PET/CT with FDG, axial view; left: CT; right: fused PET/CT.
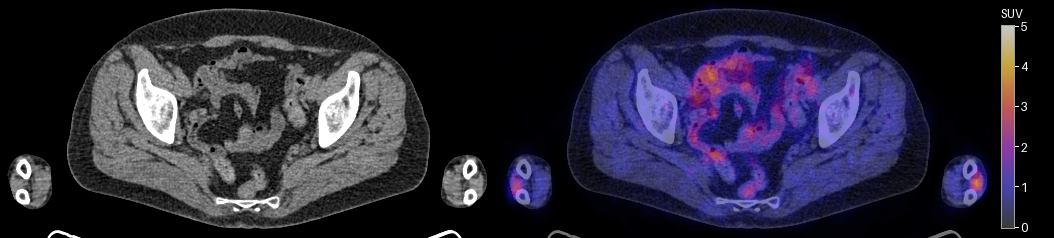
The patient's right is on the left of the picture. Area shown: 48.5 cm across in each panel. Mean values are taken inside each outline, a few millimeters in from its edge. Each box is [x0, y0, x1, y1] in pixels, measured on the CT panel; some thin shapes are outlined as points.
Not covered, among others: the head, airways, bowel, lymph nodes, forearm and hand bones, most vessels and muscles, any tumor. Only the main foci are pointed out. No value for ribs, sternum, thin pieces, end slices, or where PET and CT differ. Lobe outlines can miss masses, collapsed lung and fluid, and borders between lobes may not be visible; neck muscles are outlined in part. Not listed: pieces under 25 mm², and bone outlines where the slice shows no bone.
The slice passes through the pelvis.
Left external iliac artery: [314, 73, 320, 83]. The right external iliac or femoral artery is at [174, 67, 183, 78]. The left external iliac vein is at [306, 79, 316, 100]. Right external iliac or femoral vein at [180, 76, 191, 97]. The left gluteus maximus is at [288, 142, 396, 209], mean SUV 0.7. Right gluteus maximus outline 92,129 99,130 112,142 137,150 190,176 214,202 216,211 204,211 168,192 104,171 95,160: mean SUV 0.7. Left gluteus medius, [340, 76, 402, 151], mean SUV 0.8. The right gluteus medius is at [92, 70, 130, 141], mean SUV 0.8. Left gluteus minimus, outline 368,73 377,76 373,109 364,123 345,137 363,104 365,76, mean SUV 0.8. The right gluteus minimus is at outline 120,69 126,69 130,75 128,92 131,103 148,135 135,128 118,101, mean SUV 0.8. Left iliopsoas muscle, outline 357,53 364,55 367,61 359,69 349,71 344,84 333,94 320,100 315,98 312,95 315,84, mean SUV 0.8. The right iliopsoas muscle is at [135, 50, 180, 94], mean SUV 0.8. Left iliac bone, [318, 72, 359, 146], mean SUV 1.0. Right iliac bone and acetabulum [137, 70, 176, 143]: mean SUV 0.9. The sacrum is at outline 272,196 277,196 279,199 277,206 274,208 268,203 260,203 257,211 254,206 247,208 237,206 237,209 234,209 233,201 217,203 215,200 215,198 223,198 232,201 251,201 252,199 262,201.